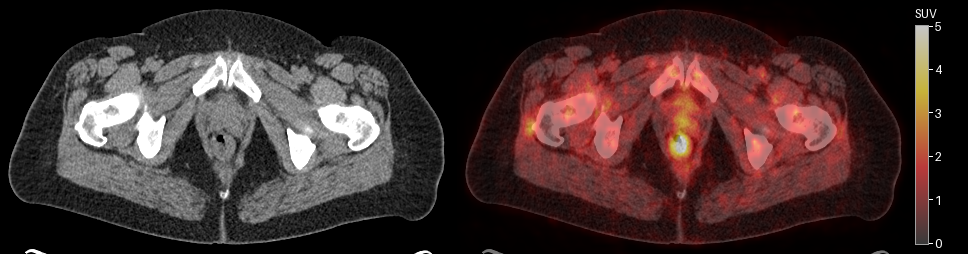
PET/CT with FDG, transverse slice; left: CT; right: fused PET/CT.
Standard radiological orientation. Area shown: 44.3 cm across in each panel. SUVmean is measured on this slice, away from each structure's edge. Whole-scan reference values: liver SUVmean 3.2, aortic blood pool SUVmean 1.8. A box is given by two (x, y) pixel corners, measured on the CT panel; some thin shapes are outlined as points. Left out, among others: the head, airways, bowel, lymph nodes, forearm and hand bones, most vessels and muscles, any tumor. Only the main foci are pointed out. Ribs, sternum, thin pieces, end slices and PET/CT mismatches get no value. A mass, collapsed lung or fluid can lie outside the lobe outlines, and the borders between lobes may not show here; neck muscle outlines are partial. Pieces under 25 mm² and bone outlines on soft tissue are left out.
Pelvic level.
Bladder: (220, 94)-(231, 97). The left gluteus maximus is at (241, 145)-(389, 221), mean SUV 0.8. Right gluteus maximus, (61, 142)-(200, 218), mean SUV 0.8. Left iliopsoas muscle, (313, 77)-(345, 101), mean SUV 1.3. Right iliopsoas muscle, (109, 63)-(140, 88), mean SUV 1.2. Left ischium, (287, 129)-(314, 168), mean SUV 1.6. Left pubis (229, 59)-(260, 102): mean SUV 1.9. Right ischium (136, 117)-(165, 158): mean SUV 1.4. Right pubis (193, 57)-(226, 96): mean SUV 1.9. The coccyx or lowest sacrum is at (221, 193)-(228, 198). Left femur (317, 104)-(378, 150): mean SUV 1.2. Right femur (75, 92)-(147, 146): mean SUV 1.2.
There is also increased uptake at (219, 137)-(228, 151) (peak above the display maximum of SUV 5), outside the named organs.